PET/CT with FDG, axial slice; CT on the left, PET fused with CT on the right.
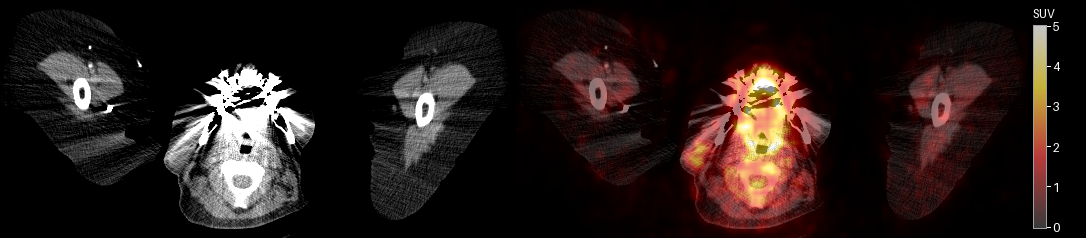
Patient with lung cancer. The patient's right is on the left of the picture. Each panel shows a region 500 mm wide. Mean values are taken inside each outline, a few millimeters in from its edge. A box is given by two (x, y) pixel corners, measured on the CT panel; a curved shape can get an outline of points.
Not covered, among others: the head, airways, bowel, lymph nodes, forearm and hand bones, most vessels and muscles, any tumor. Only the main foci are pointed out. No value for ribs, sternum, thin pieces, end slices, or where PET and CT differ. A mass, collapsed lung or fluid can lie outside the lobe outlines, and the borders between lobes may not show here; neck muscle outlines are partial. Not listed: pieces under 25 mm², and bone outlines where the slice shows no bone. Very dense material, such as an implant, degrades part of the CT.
Level of the upper cervical spine.
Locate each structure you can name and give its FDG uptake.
Outlined structures:
Left humerus: (416, 91)-(434, 125); SUVmean about 0.9
Right humerus: (73, 77)-(90, 108); SUVmean about 0.5
Cervical vertebrae (parts of two levels): (221, 160)-(230, 172) and (224, 160)-(263, 207); SUVmean about 2.9
There is a focus of increased uptake at the level of the upper neck, over 4 cm in front of the spine, near the midline (peak over SUV 5, where the scale ends), at (237, 78)-(258, 92). A focus of increased uptake lies at the level of the upper neck, left of the midline, in front of the spine, at (252, 139)-(264, 150); peak over SUV 5, where the scale ends. There is a focus of increased uptake at the level of the upper neck, near the midline, in front of the spine (peak over SUV 5, where the scale ends), at (231, 138)-(239, 147). Focal uptake at the level of the upper neck, over 4 cm in front of the spine, at (258, 100)-(264, 107): peak SUV 4.9 in this picture.